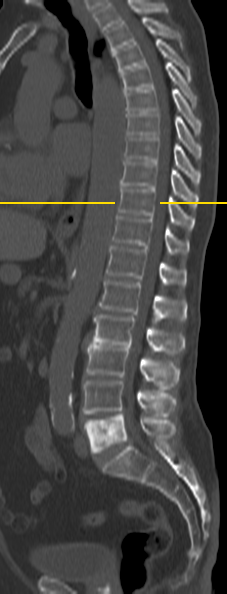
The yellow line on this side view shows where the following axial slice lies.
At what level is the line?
The slice is at T10.
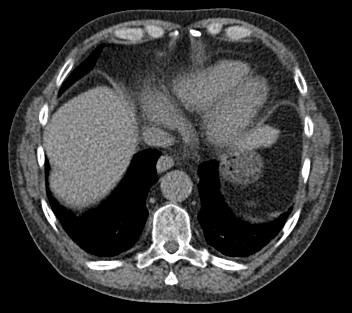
Axial CT, soft-tissue window.
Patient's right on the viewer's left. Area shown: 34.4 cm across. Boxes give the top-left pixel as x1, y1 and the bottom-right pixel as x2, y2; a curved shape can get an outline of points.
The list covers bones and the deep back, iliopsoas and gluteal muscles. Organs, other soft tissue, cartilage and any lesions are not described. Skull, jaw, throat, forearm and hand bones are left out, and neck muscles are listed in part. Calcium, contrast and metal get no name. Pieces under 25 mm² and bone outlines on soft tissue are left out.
Part of T9: x1=166 y1=271 x2=176 y2=284. T10 at x1=137 y1=205 x2=205 y2=267. The left rib 6 is at x1=295 y1=71 x2=307 y2=94. Left rib 7 at x1=305 y1=117 x2=312 y2=136. The left rib 8 is at x1=302 y1=159 x2=309 y2=182. Left rib 9 at x1=275 y1=212 x2=298 y2=247. Left rib 10 at outline 199,250 204,250 210,258 213,255 219,259 241,264 245,267 237,269 220,267 211,262 210,259 206,260. Right rib 6: x1=57 y1=60 x2=71 y2=85. Right rib 7: x1=40 y1=105 x2=47 y2=125. Right rib 8: x1=38 y1=147 x2=43 y2=165. Right rib 9: x1=41 y1=200 x2=57 y2=231. Right rib 10: x1=87 y1=260 x2=122 y2=269. The left paraspinal muscles are at x1=177 y1=265 x2=230 y2=290. Right paraspinal muscles at x1=109 y1=263 x2=165 y2=285.